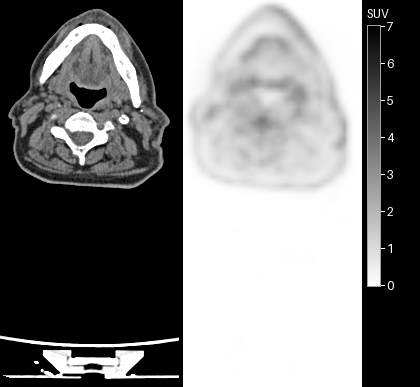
PET/CT with FDG, axial slice; CT on the left, PET in inverted gray scale on the right.
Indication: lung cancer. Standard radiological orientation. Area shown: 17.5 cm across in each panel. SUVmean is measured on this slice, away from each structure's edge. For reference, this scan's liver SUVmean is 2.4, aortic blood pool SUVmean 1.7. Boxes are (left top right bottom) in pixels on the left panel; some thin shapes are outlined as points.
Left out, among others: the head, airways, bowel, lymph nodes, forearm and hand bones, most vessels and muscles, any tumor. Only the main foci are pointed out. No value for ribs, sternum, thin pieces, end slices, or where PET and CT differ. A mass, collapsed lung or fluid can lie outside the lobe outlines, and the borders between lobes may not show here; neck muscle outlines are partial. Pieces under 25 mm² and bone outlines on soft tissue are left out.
Level of the middle cervical spine.
Structures:
- Cervical vertebra: outline 76,113 92,116 97,130 102,130 108,121 113,125 107,130 104,143 94,144 84,153 82,163 67,141 51,131 56,127 64,130 79,147 92,141 92,131 68,128 68,119; SUVmean 2.9